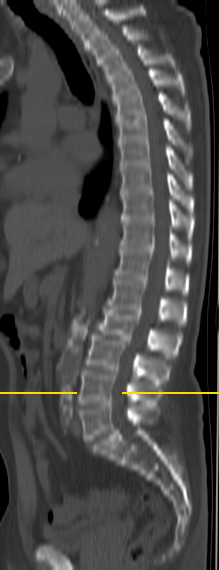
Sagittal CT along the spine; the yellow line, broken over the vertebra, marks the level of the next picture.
The line runs through the body of L4.
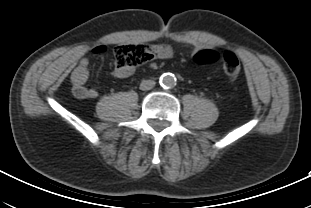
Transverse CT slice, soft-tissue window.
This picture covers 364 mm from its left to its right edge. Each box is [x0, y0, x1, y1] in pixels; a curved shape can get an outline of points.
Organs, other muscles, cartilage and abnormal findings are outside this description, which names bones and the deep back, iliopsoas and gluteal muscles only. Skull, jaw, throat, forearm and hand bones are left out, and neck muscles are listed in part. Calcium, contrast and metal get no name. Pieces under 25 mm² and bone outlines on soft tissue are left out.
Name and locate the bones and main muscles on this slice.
[{"structure": "L4 vertebra", "location": "outline 151,93 165,93 176,98 179,104 177,121 188,131 165,134 158,144 157,162 153,162 155,137 142,128 119,124 136,121 142,115 144,99"}, {"structure": "left ilium", "location": "outline 252,120 257,121 246,133 224,146 215,146 228,134"}, {"structure": "right ilium", "location": "outline 49,99 86,124 95,133 97,141 92,142 56,111 50,105"}, {"structure": "left deep back muscles", "location": "[162, 139, 214, 179]"}, {"structure": "right deep back muscles", "location": "[99, 132, 150, 175]"}, {"structure": "left psoas", "location": "[183, 95, 215, 127]"}, {"structure": "right psoas", "location": "[97, 92, 137, 121]"}]